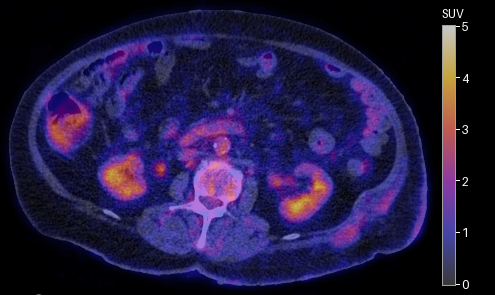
PET/CT with FDG, axial view; PET fused with CT.
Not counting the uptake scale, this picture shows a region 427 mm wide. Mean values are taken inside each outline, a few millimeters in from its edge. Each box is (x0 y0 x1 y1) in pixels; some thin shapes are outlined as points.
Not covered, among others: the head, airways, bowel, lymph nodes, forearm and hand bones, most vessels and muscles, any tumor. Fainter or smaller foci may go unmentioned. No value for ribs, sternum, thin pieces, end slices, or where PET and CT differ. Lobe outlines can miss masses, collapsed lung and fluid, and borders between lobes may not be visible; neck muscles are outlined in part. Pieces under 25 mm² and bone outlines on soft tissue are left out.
Abdomen.
[{"structure": "left kidney", "location": "(279 163 332 221)", "uptake": "mean SUV 2.8"}, {"structure": "right kidney", "location": "(98 154 146 199)", "uptake": "mean SUV 2.8"}, {"structure": "aorta", "location": "(213 135 231 154)", "uptake": "mean SUV 2.4"}, {"structure": "IVC", "location": "(178 149 197 159)"}, {"structure": "left paraspinal muscles", "location": "(210 220 260 259)", "uptake": "mean SUV 1.0"}, {"structure": "right paraspinal muscles", "location": "(141 214 200 251)", "uptake": "mean SUV 0.9"}, {"structure": "left psoas muscle", "location": "(239 179 255 211)", "uptake": "mean SUV 0.8"}, {"structure": "right psoas muscle", "location": "(170 172 188 198)", "uptake": "mean SUV 1.0"}, {"structure": "vertebra", "location": "(193 162 241 202) and outline 196,199 209,211 222,206 224,208 220,216 213,216 209,220 208,228 204,232 203,247 198,247 198,240 204,225 204,215 191,208 170,208 186,205", "uptake": "mean SUV 2.1"}, {"structure": "right rib", "location": "(102 209 118 218)"}, {"structure": "left rib", "location": "(284 234 298 238)"}]
Increased uptake in or close to the left kidney lies at (294 203 299 209); SUV up to 4.4 here.